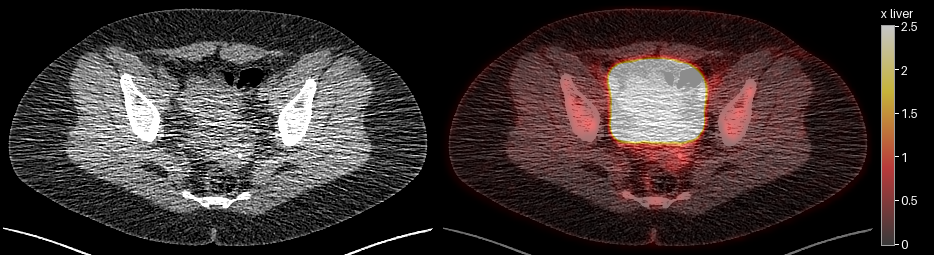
PET/CT with FDG, transverse slice; CT on the left, PET fused with CT on the right.
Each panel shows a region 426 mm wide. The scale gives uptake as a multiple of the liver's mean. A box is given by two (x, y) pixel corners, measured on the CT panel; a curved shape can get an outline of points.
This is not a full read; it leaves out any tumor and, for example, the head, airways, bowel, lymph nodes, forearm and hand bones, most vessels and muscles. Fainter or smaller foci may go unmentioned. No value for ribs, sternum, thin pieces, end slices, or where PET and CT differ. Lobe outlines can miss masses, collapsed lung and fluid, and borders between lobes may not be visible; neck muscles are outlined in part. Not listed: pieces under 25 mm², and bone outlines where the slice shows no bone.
The slice passes through the pelvis.
| Structure | Location | Uptake |
|---|---|---|
| left external iliac artery | (268, 74)-(278, 84) | - |
| right external iliac artery | (157, 70)-(167, 80) | - |
| left external iliac vein | (259, 82)-(272, 100) | - |
| right external iliac vein | (166, 77)-(178, 93) | - |
| left gluteus maximus | outline (359, 131) (367, 145) (361, 163) (297, 193) (273, 209) (248, 207) (248, 202) (257, 193) (280, 176) (300, 165) (326, 159) | about 0.2 x liver |
| right gluteus maximus | outline (77, 128) (84, 130) (96, 145) (113, 156) (167, 182) (178, 191) (187, 207) (168, 209) (85, 169) (71, 150) | about 0.2 x liver |
| left gluteus medius | (307, 68)-(367, 158) | about 0.2 x liver |
| right gluteus medius | (71, 67)-(113, 146) | about 0.3 x liver |
| left gluteus minimus | (311, 76)-(330, 138) | about 0.2 x liver |
| right gluteus minimus | (102, 70)-(132, 136) | about 0.3 x liver |
| left iliopsoas muscle | (268, 54)-(321, 109) | about 0.3 x liver |
| right iliopsoas muscle | (119, 55)-(167, 107) | about 0.3 x liver |
| left iliac bone | (279, 79)-(315, 146) | about 0.6 x liver |
| right iliac bone | (120, 73)-(159, 141) | about 0.6 x liver |
| sacrum | outline (182, 191) (189, 191) (196, 198) (236, 199) (245, 191) (249, 191) (250, 195) (249, 198) (234, 200) (227, 207) (213, 203) (203, 206) (193, 198) (183, 197) | - |
Further areas of uptake in the abdomen or pelvis: (168, 59)-(265, 142); peak above the display maximum of 2.5 x liver.